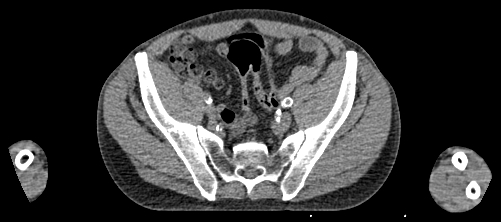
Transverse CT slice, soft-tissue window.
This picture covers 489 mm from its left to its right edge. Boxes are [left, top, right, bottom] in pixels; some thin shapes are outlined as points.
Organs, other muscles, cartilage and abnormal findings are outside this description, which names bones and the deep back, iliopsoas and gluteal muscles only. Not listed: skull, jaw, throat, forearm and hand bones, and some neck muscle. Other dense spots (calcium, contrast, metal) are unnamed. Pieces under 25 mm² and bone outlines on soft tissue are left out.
The slice passes through the pelvis.
Left ilium at outline 348,50 356,54 355,89 349,113 310,167 295,196 283,199 280,183 305,140 303,132 326,117 336,102 347,73. Right ilium: outline 139,52 144,52 147,58 153,85 164,108 177,120 195,126 196,139 216,181 213,199 203,196 173,144 148,113 134,59. Sacrum: [199, 129, 302, 193]. The left deep back muscles are at [254, 183, 276, 199]. The right deep back muscles are at [220, 181, 244, 197]. Left gluteus maximus: outline 364,166 366,171 363,176 349,185 316,196 303,196 310,184 330,180. Right gluteus maximus: outline 134,163 163,177 189,184 193,194 179,193 143,179 134,168. The left gluteus medius is at outline 376,75 387,89 387,123 383,137 372,151 356,162 326,176 313,176 320,158 367,113 371,81. Right gluteus medius at outline 114,80 121,84 122,100 130,116 146,134 172,150 184,166 184,174 173,176 137,159 111,133 105,117 105,94. Left gluteus minimus: outline 359,61 363,61 372,74 366,105 358,120 344,133 337,134 356,97. The right gluteus minimus is at outline 130,66 135,70 139,99 159,134 140,122 128,102 123,74. The left iliopsoas is at [293, 57, 346, 126]. The right iliopsoas is at [151, 63, 202, 122].